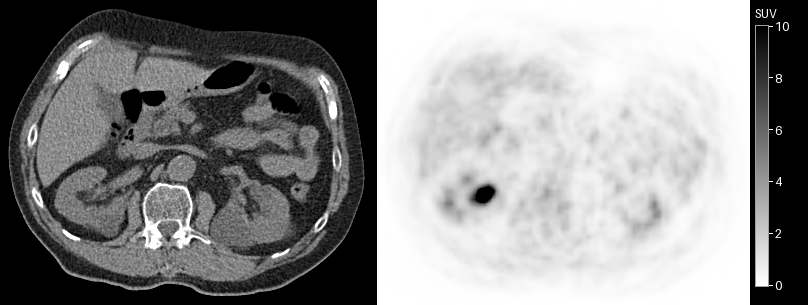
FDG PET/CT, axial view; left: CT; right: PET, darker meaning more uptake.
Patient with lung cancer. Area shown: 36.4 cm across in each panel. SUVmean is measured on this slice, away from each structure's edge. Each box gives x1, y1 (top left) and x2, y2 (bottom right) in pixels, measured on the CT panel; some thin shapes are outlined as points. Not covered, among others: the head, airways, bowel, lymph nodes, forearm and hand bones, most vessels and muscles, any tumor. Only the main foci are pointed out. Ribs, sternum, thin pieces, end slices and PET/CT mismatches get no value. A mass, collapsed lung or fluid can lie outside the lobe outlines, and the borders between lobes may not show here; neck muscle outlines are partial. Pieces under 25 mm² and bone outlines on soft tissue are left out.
The slice passes through the abdomen.
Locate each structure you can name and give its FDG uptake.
[{"structure": "gallbladder", "location": "x1=96 y1=87 x2=123 y2=119", "uptake": "SUVmean about 1.7"}, {"structure": "left kidney", "location": "x1=222 y1=184 x2=289 y2=245", "uptake": "SUVmean about 1.9"}, {"structure": "right kidney", "location": "x1=54 y1=166 x2=124 y2=231", "uptake": "SUVmean about 2.3"}, {"structure": "liver", "location": "outline 105,41 134,50 137,54 136,70 142,60 152,57 187,61 209,71 194,82 160,90 139,90 133,86 113,94 96,86 97,106 109,118 106,139 98,150 76,160 45,186 39,177 36,155 48,106 71,70", "uptake": "SUVmean about 1.7"}, {"structure": "pancreas", "location": "x1=148 y1=103 x2=187 y2=137", "uptake": "SUVmean about 1.6"}, {"structure": "stomach", "location": "x1=156 y1=60 x2=258 y2=106", "uptake": "SUVmean about 0.5"}, {"structure": "aorta", "location": "x1=167 y1=155 x2=195 y2=180", "uptake": "SUVmean about 1.5"}, {"structure": "inferior vena cava", "location": "x1=133 y1=143 x2=158 y2=159", "uptake": "SUVmean about 1.1"}, {"structure": "left deep back muscles", "location": "x1=176 y1=241 x2=247 y2=279", "uptake": "SUVmean about 0.9"}, {"structure": "right deep back muscles", "location": "x1=82 y1=243 x2=164 y2=274", "uptake": "SUVmean about 1.0"}, {"structure": "left psoas", "location": "x1=196 y1=192 x2=212 y2=228", "uptake": "SUVmean about 0.9"}, {"structure": "right psoas", "location": "x1=128 y1=197 x2=140 y2=226"}, {"structure": "vertebrae (parts of two levels)", "location": "x1=135 y1=183 x2=209 y2=247 and x1=153 y1=240 x2=160 y2=248", "uptake": "SUVmean about 2.1"}, {"structure": "right ribs", "location": "x1=56 y1=61 x2=69 y2=79 and x1=28 y1=123 x2=37 y2=145 and x1=33 y1=187 x2=41 y2=206 and x1=62 y1=229 x2=78 y2=239"}, {"structure": "left ribs", "location": "x1=330 y1=109 x2=335 y2=117 and x1=333 y1=147 x2=340 y2=168 and x1=315 y1=214 x2=327 y2=231 and x1=273 y1=249 x2=289 y2=256"}]
Increased uptake in or close to the left kidney lies at x1=275 y1=202 x2=281 y2=217; peak SUV 4.7 in this picture. Increased uptake in or close to the right kidney lies at x1=67 y1=199 x2=75 y2=207 and x1=91 y1=183 x2=119 y2=206; highest among them: peak over SUV 10, where the scale ends.